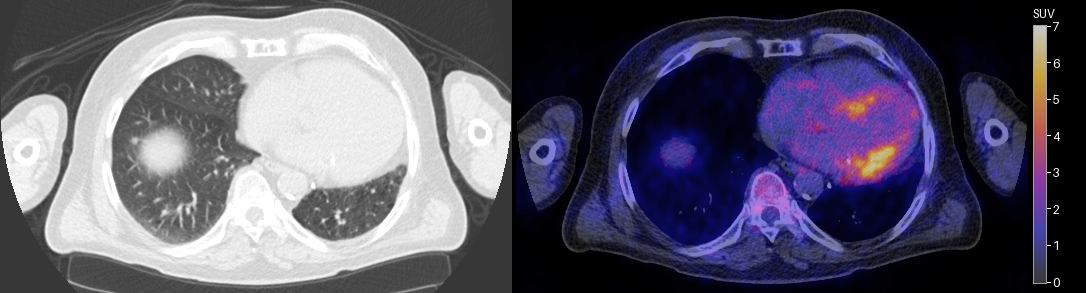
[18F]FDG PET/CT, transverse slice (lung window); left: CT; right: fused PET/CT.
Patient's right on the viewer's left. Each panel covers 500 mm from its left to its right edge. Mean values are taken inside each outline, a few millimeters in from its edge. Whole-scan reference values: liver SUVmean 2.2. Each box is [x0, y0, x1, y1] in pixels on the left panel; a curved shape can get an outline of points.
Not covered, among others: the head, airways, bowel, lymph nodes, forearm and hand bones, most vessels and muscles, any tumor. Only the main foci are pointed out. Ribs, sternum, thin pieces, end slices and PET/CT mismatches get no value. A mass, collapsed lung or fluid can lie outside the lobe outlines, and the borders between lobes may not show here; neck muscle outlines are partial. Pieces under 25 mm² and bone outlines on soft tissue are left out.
Thoracic level.
[{"structure": "left lower lobe", "location": "[292, 174, 396, 241]", "uptake": "SUVmean about 0.6, well below the liver"}, {"structure": "right lower lobe", "location": "[112, 91, 260, 244]", "uptake": "SUVmean about 0.7, well below the liver"}, {"structure": "right middle lobe", "location": "[135, 54, 247, 126]", "uptake": "SUVmean about 0.4, well below the liver"}, {"structure": "left upper lobe", "location": "[385, 164, 407, 197]"}, {"structure": "myocardium", "location": "outline 357,93 390,94 402,111 404,129 396,149 367,175 354,180 334,180 328,170 348,170 362,164 384,147 394,132 394,111 382,101 360,104 336,118 315,116 321,108", "uptake": "SUVmean about 3.7, above the liver"}, {"structure": "left atrium", "location": "[275, 134, 325, 170]", "uptake": "SUVmean about 1.9, similar to the liver"}, {"structure": "right atrium", "location": "[246, 74, 300, 141]", "uptake": "SUVmean about 1.7, below the liver"}, {"structure": "left ventricle", "location": "[311, 102, 394, 169]", "uptake": "SUVmean about 2.7, above the liver"}, {"structure": "right ventricle", "location": "[289, 62, 385, 112]", "uptake": "SUVmean about 1.7, below the liver"}, {"structure": "aorta", "location": "[277, 170, 307, 198]", "uptake": "SUVmean about 1.4, below the liver"}, {"structure": "left deep back muscles", "location": "[261, 233, 308, 260]", "uptake": "SUVmean about 0.7"}, {"structure": "right deep back muscles", "location": "[209, 233, 250, 260]", "uptake": "SUVmean about 0.9"}, {"structure": "left humerus", "location": "[468, 119, 492, 145]", "uptake": "SUVmean about 0.9"}, {"structure": "right humerus", "location": "[13, 138, 39, 164]", "uptake": "SUVmean about 0.9"}, {"structure": "sternum", "location": "[242, 39, 286, 56]"}, {"structure": "vertebrae (parts of two levels)", "location": "[232, 171, 285, 237] and [241, 225, 263, 241]", "uptake": "SUVmean about 2.4"}, {"structure": "right ribs", "location": "outline 180,46 183,50 168,63 158,67 148,75 141,76 161,54 167,51 173,53 175,47 and [106, 99, 122, 136] and [103, 164, 119, 209] and outline 230,204 233,214 218,241 182,255 167,252 199,241 216,225"}, {"structure": "left ribs", "location": "[351, 41, 384, 70] and [408, 117, 417, 175] and outline 406,193 408,194 407,200 396,220 376,240 371,241 378,227 394,209 398,199 and outline 276,201 306,232 321,242 322,251 288,231 275,211"}]